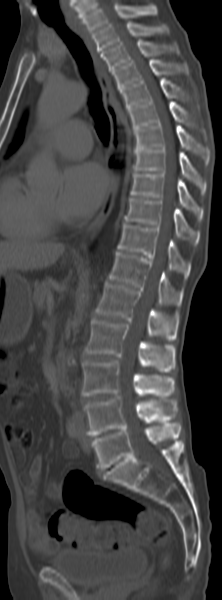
CT, side view through the middle of the spine, bone window.
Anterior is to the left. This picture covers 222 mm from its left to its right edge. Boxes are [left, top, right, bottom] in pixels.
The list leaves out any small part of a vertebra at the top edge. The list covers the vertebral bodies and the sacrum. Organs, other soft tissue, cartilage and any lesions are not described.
Vertebral levels from the top down:
C7: [76, 0, 95, 13] (cut by the top edge)
T1: [84, 11, 104, 29]
T2: [95, 27, 116, 47]
T3: [103, 47, 127, 67]
T4: [114, 65, 139, 86]
T5: [122, 84, 150, 104]
T6: [131, 105, 156, 126]
T7: [135, 127, 162, 149]
T8: [137, 150, 164, 170]
T9: [132, 174, 162, 197]
T10: [127, 201, 161, 224]
T11: [120, 225, 156, 254]
T12: [111, 255, 150, 284]
L1: [99, 285, 139, 317]
L2: [87, 321, 126, 353]
L3: [82, 363, 118, 395]
L4: [87, 399, 125, 434]
L5: [94, 432, 131, 467]
Sacrum and coccyx: [104, 450, 199, 569]